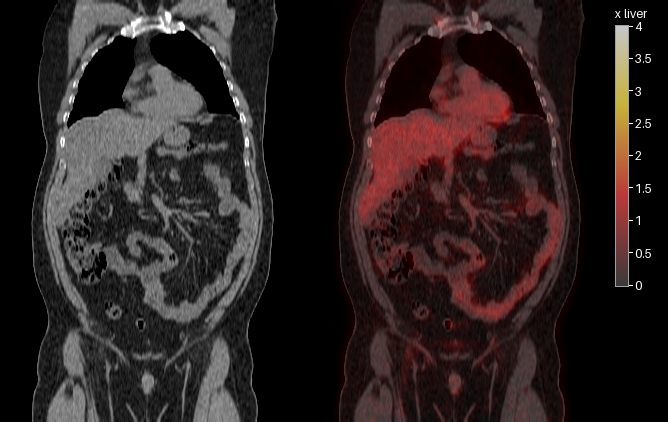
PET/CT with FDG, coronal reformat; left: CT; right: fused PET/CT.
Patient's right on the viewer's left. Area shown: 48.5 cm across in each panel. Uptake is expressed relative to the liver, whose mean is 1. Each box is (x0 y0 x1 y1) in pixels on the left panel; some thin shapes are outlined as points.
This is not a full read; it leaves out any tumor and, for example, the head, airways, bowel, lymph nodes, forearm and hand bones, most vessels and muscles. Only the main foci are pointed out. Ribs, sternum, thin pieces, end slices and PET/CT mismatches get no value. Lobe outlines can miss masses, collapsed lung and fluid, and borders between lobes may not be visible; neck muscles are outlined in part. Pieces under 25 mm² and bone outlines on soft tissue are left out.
The plane lies in the front part of the trunk.
| Structure | Location | Uptake |
|---|---|---|
| gallbladder | (94 159 110 177) | mean uptake 0.7 times the liver's |
| liver | outline 105,109 121,109 122,113 128,113 133,119 166,119 167,122 175,122 175,124 171,124 170,127 166,127 165,130 161,131 159,137 145,150 143,158 140,158 139,155 120,155 119,158 97,158 96,162 93,163 93,168 96,172 96,183 93,183 92,187 82,194 78,202 72,203 65,221 60,227 57,227 55,222 52,221 48,203 50,197 54,197 57,191 61,190 67,177 67,131 73,122 80,122 81,119 92,119 93,116 99,116 100,113 104,113 | here 1.0 times the whole liver's mean |
| left lower lobe | (226 109 236 115) | - |
| right middle lobe | (67 75 126 124) | mean uptake 0.2 times the liver's |
| left upper lobe | (150 31 233 112) | mean uptake 0.2 times the liver's |
| right upper lobe | (80 38 134 83) | mean uptake 0.2 times the liver's |
| pancreas | (129 163 145 202) | - |
| stomach | (163 125 189 146) | mean uptake 0.7 times the liver's |
| myocardium | (165 81 203 118) | mean uptake 0.9 times the liver's |
| right atrium | (121 78 138 112) | mean uptake 0.7 times the liver's |
| left ventricle | (174 88 197 112) | mean uptake 1.0 times the liver's |
| right ventricle | (138 75 175 118) | mean uptake 0.8 times the liver's |
| pulmonary artery | (149 66 168 74) | - |
| left clavicle | (165 13 170 21) | - |
| sternum | (132 16 167 37) | - |
| right ribs | (108 38 112 43) and (92 50 96 55) and (82 63 86 71) and (73 81 77 87) and (70 97 73 102) and (64 113 69 121) and (61 138 63 146) | - |
| left ribs | (180 22 183 30) and (210 47 214 52) and (220 63 224 68) and (227 81 232 90) and (233 97 238 105) and (240 113 244 124) and (245 138 248 146) and (244 159 248 165) | - |